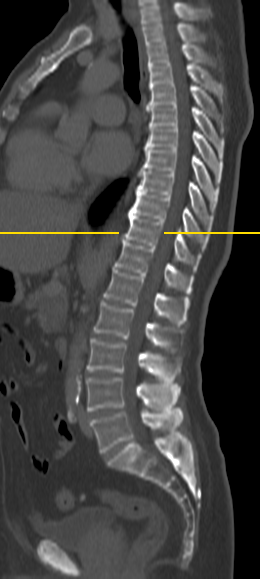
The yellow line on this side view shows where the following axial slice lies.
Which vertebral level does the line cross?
The line runs through the body of T11.
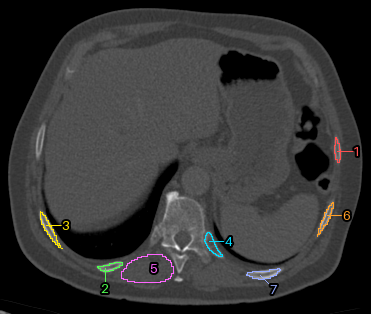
Transverse CT slice, bone window.
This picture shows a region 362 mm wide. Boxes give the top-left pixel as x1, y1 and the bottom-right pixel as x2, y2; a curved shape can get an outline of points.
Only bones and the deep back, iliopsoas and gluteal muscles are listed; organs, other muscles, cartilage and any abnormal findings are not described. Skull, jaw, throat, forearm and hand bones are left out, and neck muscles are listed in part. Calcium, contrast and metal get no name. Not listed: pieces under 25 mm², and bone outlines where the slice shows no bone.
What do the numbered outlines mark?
1: left 8th rib
2: right 10th rib
3: right 9th rib
4: left 11th rib
5: right deep back muscles
6: left 9th rib
7: left 10th rib
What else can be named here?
Part of T10: x1=167 y1=249 x2=188 y2=271
T11 vertebra: x1=160 y1=194 x2=208 y2=261
Right 7th rib: x1=66 y1=68 x2=73 y2=76
Right 8th rib: x1=35 y1=125 x2=45 y2=159
Right 11th rib: x1=152 y1=228 x2=160 y2=241
Left deep back muscles: x1=186 y1=259 x2=239 y2=287